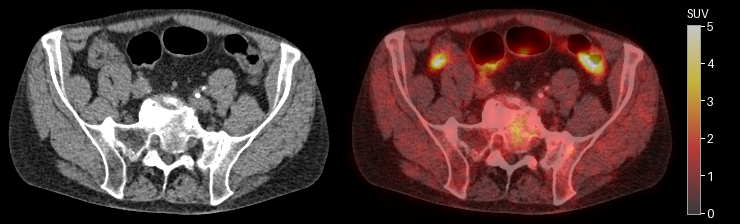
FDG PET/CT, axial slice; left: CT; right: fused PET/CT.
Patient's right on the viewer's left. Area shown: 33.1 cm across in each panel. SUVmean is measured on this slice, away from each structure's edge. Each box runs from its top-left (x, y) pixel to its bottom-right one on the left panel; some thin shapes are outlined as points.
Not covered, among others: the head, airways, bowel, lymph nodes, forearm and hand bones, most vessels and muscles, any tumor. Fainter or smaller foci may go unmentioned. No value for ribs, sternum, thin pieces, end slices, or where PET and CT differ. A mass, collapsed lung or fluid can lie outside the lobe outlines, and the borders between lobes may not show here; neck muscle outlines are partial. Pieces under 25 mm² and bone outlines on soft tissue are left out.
Pelvis.
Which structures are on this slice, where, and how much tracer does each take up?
Left iliac artery at (202, 85) to (207, 92). Right iliac artery at (136, 76) to (147, 84). Left iliac vein at (190, 96) to (212, 110). Right iliac vein at (131, 82) to (146, 98). Left paraspinal muscles (170, 173) to (204, 201): mean SUV 0.8. Right paraspinal muscles, (128, 168) to (158, 198), mean SUV 0.6. Left gluteus maximus at (236, 176) to (266, 193). Right gluteus maximus outline (56, 160) (92, 177) (96, 182) (95, 189) (63, 175) (54, 166): mean SUV 0.9. Left gluteus medius outline (302, 77) (307, 77) (313, 88) (312, 112) (303, 139) (292, 152) (266, 169) (247, 178) (234, 178) (234, 168) (243, 154) (287, 112): mean SUV 1.1. Right gluteus medius outline (31, 71) (38, 71) (55, 109) (85, 142) (95, 148) (99, 156) (96, 172) (83, 169) (60, 155) (51, 140) (40, 135) (28, 93): mean SUV 1.0. Right gluteus minimus at outline (42, 54) (47, 60) (50, 78) (64, 105) (65, 112) (54, 104) (46, 87) (42, 69). Left iliopsoas muscle, (208, 60) to (279, 132), mean SUV 0.9. Right iliopsoas muscle, (63, 57) to (130, 119), mean SUV 0.8. The left iliac bone is at outline (280, 43) (287, 43) (299, 51) (290, 73) (289, 92) (275, 115) (255, 134) (230, 167) (227, 186) (232, 193) (221, 203) (211, 204) (210, 167) (220, 155) (225, 134) (233, 137) (249, 133) (273, 107) (279, 86), mean SUV 1.4. Right iliac bone outline (51, 31) (61, 31) (62, 81) (73, 106) (94, 125) (109, 117) (107, 133) (126, 165) (126, 183) (121, 198) (103, 189) (105, 164) (102, 156) (57, 92) (50, 57) (42, 42) (42, 37): mean SUV 1.2. Sacrum (107, 102) to (224, 170) and outline (150, 150) (156, 151) (156, 155) (165, 165) (172, 165) (182, 156) (189, 156) (193, 160) (192, 169) (188, 169) (184, 164) (173, 167) (165, 181) (162, 169) (143, 163): mean SUV 1.6.
There is also increased uptake at (238, 55) to (256, 69) and (90, 57) to (100, 66) (highest among them: peak above the display maximum of SUV 5), outside the named organs.